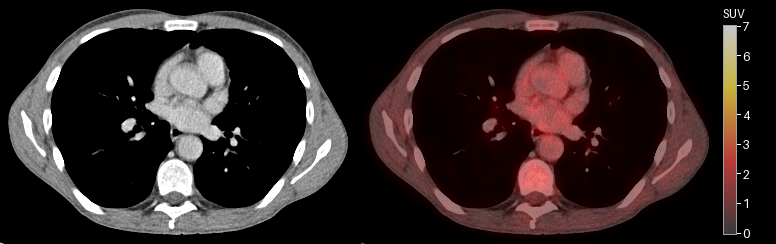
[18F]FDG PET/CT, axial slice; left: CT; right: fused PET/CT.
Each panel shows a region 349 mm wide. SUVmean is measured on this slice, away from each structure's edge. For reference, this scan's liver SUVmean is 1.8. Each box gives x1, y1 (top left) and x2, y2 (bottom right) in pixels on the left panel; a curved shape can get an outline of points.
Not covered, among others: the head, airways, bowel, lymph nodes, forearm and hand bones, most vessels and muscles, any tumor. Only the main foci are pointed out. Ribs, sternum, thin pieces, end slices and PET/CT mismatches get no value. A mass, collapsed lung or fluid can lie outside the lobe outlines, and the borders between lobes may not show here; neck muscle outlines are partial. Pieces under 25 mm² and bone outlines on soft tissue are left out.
The slice passes through the chest.
Outlined structures:
Left lower lobe: x1=194 y1=120 x2=302 y2=206 and x1=214 y1=122 x2=227 y2=129; SUVmean 0.3, well below the liver
Right lower lobe: x1=52 y1=113 x2=171 y2=207; SUVmean 0.3, well below the liver
Right middle lobe: x1=54 y1=43 x2=153 y2=119; SUVmean 0.3, well below the liver
Left upper lobe: x1=191 y1=30 x2=305 y2=129; SUVmean 0.3, well below the liver
Right upper lobe: x1=86 y1=28 x2=195 y2=75 and x1=51 y1=94 x2=62 y2=118; SUVmean 0.3, well below the liver
Left atrium: x1=166 y1=102 x2=205 y2=129; SUVmean 1.8, similar to the liver
Right atrium: x1=154 y1=63 x2=168 y2=89
Aorta: x1=169 y1=68 x2=205 y2=96 and x1=177 y1=136 x2=202 y2=159; SUVmean 1.7, similar to the liver
Junction of the right ventricular outflow tract and the main pulmonary artery: x1=197 y1=53 x2=224 y2=86; SUVmean 1.5, below the liver
Left deep back muscles: x1=179 y1=213 x2=221 y2=229; SUVmean 0.8
Right deep back muscles: x1=136 y1=213 x2=167 y2=229; SUVmean 0.9
Left scapula: x1=292 y1=140 x2=330 y2=181
Right scapula: x1=22 y1=112 x2=44 y2=154
Sternum: x1=165 y1=20 x2=196 y2=30
Vertebrae (parts of two levels): x1=159 y1=160 x2=190 y2=195 and x1=156 y1=204 x2=196 y2=216 and x1=169 y1=220 x2=173 y2=227; SUVmean 2.3
Right ribs: x1=80 y1=30 x2=107 y2=42 and x1=46 y1=68 x2=59 y2=90 and x1=43 y1=111 x2=51 y2=133 and x1=54 y1=148 x2=64 y2=170 and x1=75 y1=191 x2=104 y2=213
Left ribs: x1=257 y1=33 x2=282 y2=47 and x1=299 y1=70 x2=308 y2=87 and x1=306 y1=103 x2=312 y2=122 and x1=293 y1=142 x2=304 y2=164 and x1=257 y1=180 x2=282 y2=207